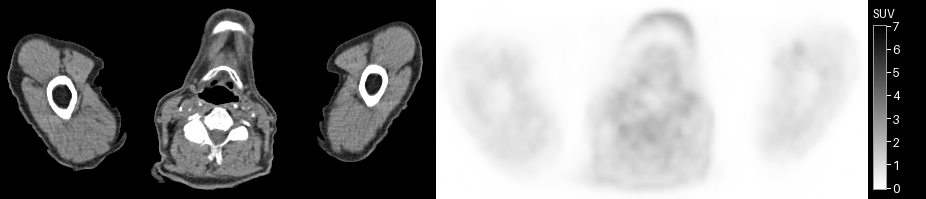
[18F]FDG PET/CT, axial view; left: CT; right: PET, darker meaning more uptake.
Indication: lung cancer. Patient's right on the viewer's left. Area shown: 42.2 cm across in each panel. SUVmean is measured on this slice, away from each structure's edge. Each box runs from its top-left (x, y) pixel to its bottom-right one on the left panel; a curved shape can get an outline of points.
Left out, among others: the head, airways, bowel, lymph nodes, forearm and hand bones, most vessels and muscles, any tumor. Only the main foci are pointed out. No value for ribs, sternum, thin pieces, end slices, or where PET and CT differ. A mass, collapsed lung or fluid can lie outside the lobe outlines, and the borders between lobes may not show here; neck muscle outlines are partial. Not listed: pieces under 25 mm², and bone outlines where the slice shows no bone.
Level of the middle cervical spine.
Left humerus, (359, 64) to (387, 107), SUVmean 0.5. The right humerus is at (47, 76) to (76, 119), SUVmean 0.5. The cervical vertebrae (parts of two levels) are at (204, 107) to (232, 129) and (190, 113) to (198, 119) and (184, 121) to (211, 143) and (227, 126) to (246, 140) and (193, 135) to (205, 142) and (232, 135) to (246, 139) and (209, 149) to (221, 163), SUVmean 1.7.